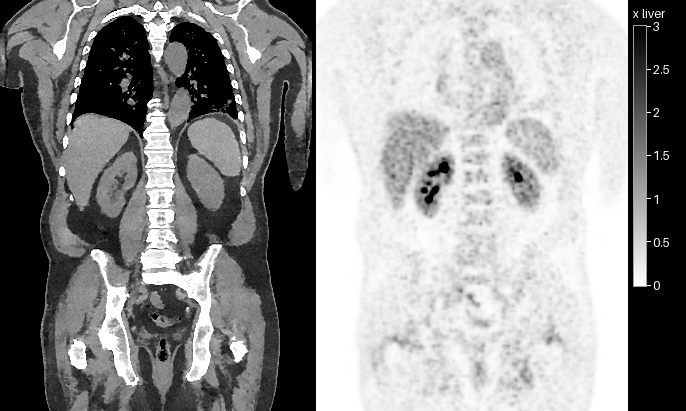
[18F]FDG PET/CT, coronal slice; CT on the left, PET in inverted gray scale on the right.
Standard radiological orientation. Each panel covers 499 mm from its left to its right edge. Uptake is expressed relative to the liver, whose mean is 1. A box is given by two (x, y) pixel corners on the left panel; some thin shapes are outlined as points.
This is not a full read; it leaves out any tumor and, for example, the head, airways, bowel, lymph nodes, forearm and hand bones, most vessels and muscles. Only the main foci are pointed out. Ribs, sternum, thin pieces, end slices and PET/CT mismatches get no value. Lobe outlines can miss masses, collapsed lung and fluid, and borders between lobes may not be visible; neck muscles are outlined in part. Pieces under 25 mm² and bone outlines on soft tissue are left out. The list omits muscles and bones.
The plane lies in the back part of the trunk.
Structures:
Left kidney: (186, 152)-(223, 210); mean uptake 1.6 times the liver's
Right kidney: (96, 151)-(137, 216); mean uptake 2.0 times the liver's
Liver: (65, 112)-(129, 210); mean uptake on this slice 1.0 times the whole liver's mean
Left lower lobe: (175, 64)-(237, 118); mean uptake 0.3 times the liver's
Right lower lobe: outline (147, 59) (151, 65) (151, 95) (146, 101) (146, 111) (140, 131) (141, 135) (137, 129) (126, 123) (125, 120) (107, 113) (97, 113) (95, 110) (88, 109) (71, 116) (75, 109) (81, 109) (105, 97) (115, 95) (119, 91) (131, 91) (132, 94) (143, 75) (140, 65); mean uptake 0.3 times the liver's
Right middle lobe: (75, 79)-(120, 108); mean uptake 0.2 times the liver's
Left upper lobe: (169, 20)-(231, 86); mean uptake 0.2 times the liver's
Right upper lobe: (80, 15)-(148, 84); mean uptake 0.2 times the liver's
Spleen: (187, 117)-(240, 175); mean uptake 0.7 times the liver's
Aorta: (168, 90)-(189, 125) and (165, 41)-(186, 75); mean uptake 0.8 times the liver's
Increased uptake in or close to the left kidney lies at (193, 167)-(206, 181); peak above 3 times the liver's mean, the top of the scale. On PET there is increased uptake at (104, 187)-(111, 193), (108, 185)-(122, 204) and (111, 157)-(133, 176), in or next to the right kidney (brightest of these: peak above 3 times the liver's mean, the top of the scale).